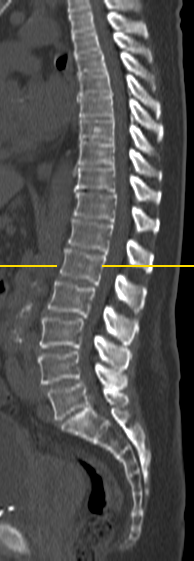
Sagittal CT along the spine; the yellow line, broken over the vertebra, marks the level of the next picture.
The line crosses the L1 vertebral body.
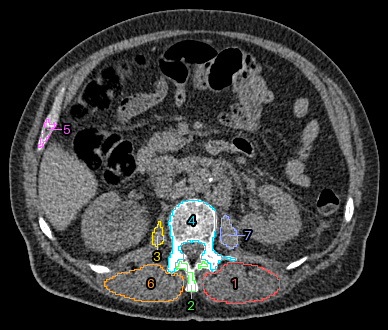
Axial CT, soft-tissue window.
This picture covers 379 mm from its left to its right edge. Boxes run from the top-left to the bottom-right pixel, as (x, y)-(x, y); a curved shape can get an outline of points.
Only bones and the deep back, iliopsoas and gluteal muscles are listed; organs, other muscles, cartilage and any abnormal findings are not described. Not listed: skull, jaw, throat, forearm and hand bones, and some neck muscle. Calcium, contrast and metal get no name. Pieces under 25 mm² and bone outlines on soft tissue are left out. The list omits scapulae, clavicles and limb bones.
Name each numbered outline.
1: left paraspinal muscles
2: T12
3: right psoas muscle
4: L1
5: right rib 9
6: right paraspinal muscles
7: left psoas muscle
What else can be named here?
Left rib 10: (346, 198)-(353, 220)
Left rib 11: (287, 256)-(306, 268)
Right rib 10: (40, 218)-(49, 237)
Right rib 11: (89, 264)-(108, 271)